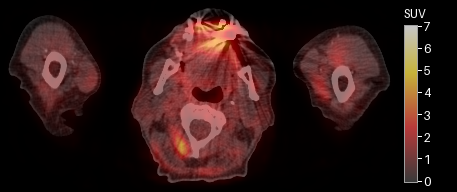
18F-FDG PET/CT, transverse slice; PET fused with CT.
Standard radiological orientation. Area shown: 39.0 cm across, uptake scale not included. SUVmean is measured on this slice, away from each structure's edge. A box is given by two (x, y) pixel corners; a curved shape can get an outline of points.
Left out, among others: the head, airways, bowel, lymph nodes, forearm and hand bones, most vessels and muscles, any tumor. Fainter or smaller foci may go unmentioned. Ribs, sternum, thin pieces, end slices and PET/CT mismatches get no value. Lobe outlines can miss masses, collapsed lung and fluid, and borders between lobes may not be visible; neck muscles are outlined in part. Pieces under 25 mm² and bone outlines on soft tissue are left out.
Level of the upper cervical spine.
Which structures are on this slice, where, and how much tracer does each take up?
On this slice:
- Left humerus: (332, 65)-(354, 102); mean SUV 0.8
- Right humerus: (43, 50)-(65, 88); mean SUV 1.0
- Cervical vertebra: (181, 104)-(225, 156); mean SUV 1.6
Focal uptake at the level of the upper neck, right of the midline, next to the spine, at (175, 133)-(187, 156): SUV up to 4.5 here. A focus of increased uptake lies at the level of the upper neck, over 4 cm in front of the spine, at (192, 22)-(236, 65); SUV up to 4.1 here.